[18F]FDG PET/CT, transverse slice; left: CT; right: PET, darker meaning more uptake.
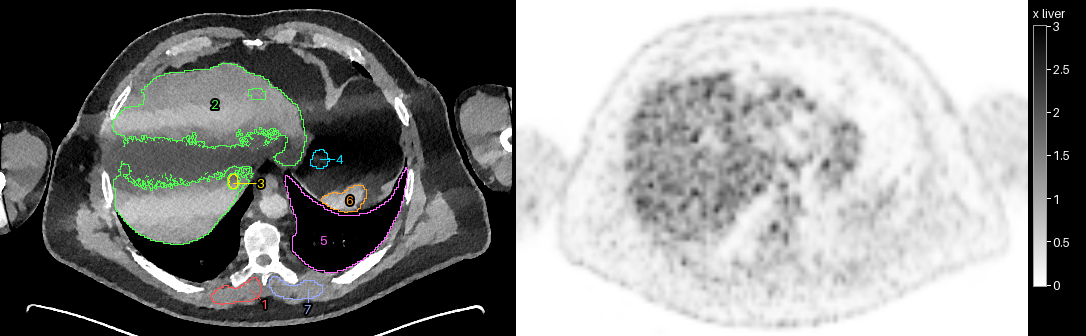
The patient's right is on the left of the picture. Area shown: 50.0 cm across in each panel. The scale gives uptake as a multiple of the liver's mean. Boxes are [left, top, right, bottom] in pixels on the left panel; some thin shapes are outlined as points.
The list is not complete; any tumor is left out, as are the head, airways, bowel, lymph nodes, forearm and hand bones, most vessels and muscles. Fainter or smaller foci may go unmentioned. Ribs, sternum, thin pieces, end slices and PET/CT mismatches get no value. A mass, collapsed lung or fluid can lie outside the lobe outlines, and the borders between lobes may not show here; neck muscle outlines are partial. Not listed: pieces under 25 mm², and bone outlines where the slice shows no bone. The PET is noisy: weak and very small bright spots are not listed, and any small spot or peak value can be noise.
Lower chest and upper abdomen.
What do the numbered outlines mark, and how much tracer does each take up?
1: right deep back muscles, mean uptake 0.4 times the liver's
2: liver, mean uptake on this slice 1.1 times the whole liver's mean
3: inferior vena cava
4: stomach
5: left lower lobe, mean uptake 0.4 times the liver's
6: spleen
7: left deep back muscles, mean uptake 0.3 times the liver's
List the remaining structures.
Right lower lobe: outline 249,187 252,197 238,221 237,252 209,280 186,280 156,266 133,246 121,223 146,241 188,247 208,238; mean uptake 0.4 times the liver's
Left upper lobe: [358, 66, 367, 74]
Aorta: [259, 193, 287, 217]; mean uptake 1.0 times the liver's
Left humerus: [500, 127, 511, 151]
Right humerus: [0, 173, 5, 192]
Vertebrae (parts of two levels): [232, 222, 297, 286] and [262, 276, 268, 284]; mean uptake 0.9 times the liver's
Right ribs: [111, 88, 128, 119] and [103, 173, 111, 207] and outline 135,256 142,257 184,284 205,289 181,292 141,266
Left ribs: [349, 50, 364, 62] and [395, 99, 408, 126] and [405, 171, 413, 206] and outline 380,251 384,252 376,263 348,283 331,281